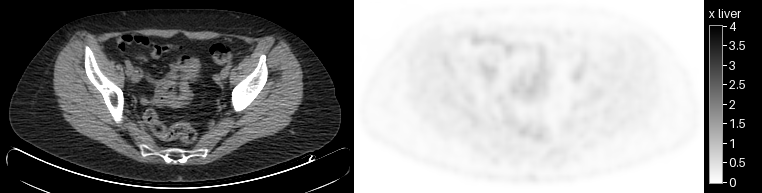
FDG PET/CT, transverse slice; CT on the left, PET in inverted gray scale on the right.
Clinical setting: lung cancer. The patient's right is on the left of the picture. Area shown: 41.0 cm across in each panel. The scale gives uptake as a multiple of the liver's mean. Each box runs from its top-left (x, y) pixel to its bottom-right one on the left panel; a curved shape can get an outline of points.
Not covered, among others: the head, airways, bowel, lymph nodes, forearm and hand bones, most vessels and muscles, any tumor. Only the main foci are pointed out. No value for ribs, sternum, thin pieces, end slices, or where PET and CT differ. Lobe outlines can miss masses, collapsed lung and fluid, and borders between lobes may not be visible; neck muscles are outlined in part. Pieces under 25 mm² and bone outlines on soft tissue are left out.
Pelvic level.
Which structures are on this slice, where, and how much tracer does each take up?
| Structure | Location | Uptake |
|---|---|---|
| left external iliac artery | (226, 64) to (231, 69) | - |
| right external iliac artery | (125, 60) to (130, 66) | - |
| left external iliac vein | (219, 68) to (228, 79) | - |
| right external iliac vein | (126, 66) to (137, 79) | - |
| left gluteus maximus | outline (291, 108) (289, 120) (280, 129) (250, 140) (220, 158) (210, 157) (215, 149) (242, 127) | mean uptake 0.3 times the liver's |
| right gluteus maximus | outline (63, 101) (108, 127) (138, 150) (141, 158) (131, 158) (78, 130) (66, 118) (61, 106) | mean uptake 0.3 times the liver's |
| left gluteus medius | outline (282, 51) (289, 53) (298, 70) (300, 92) (297, 102) (290, 108) (245, 122) (244, 118) (278, 83) (282, 74) (279, 57) | mean uptake 0.3 times the liver's |
| right gluteus medius | outline (66, 48) (71, 51) (71, 67) (76, 77) (109, 115) (108, 121) (63, 100) (57, 93) (56, 63) (60, 53) | mean uptake 0.3 times the liver's |
| left gluteus minimus | outline (273, 53) (278, 53) (279, 58) (277, 80) (267, 95) (259, 102) (255, 102) (270, 75) (269, 58) | - |
| right gluteus minimus | outline (76, 45) (81, 50) (85, 73) (99, 92) (101, 100) (90, 93) (75, 70) (73, 50) | - |
| left iliopsoas | outline (261, 40) (267, 41) (268, 47) (258, 58) (254, 68) (238, 83) (231, 82) (228, 76) (231, 69) | mean uptake 0.3 times the liver's |
| right iliopsoas | (88, 39) to (123, 85) | mean uptake 0.3 times the liver's |
| left ilium | (232, 55) to (266, 110) | mean uptake 0.4 times the liver's |
| right ilium | outline (86, 47) (100, 72) (121, 91) (123, 103) (121, 120) (118, 122) (102, 93) (86, 73) | mean uptake 0.4 times the liver's |
| sacrum | (140, 145) to (207, 162) | mean uptake 0.3 times the liver's |